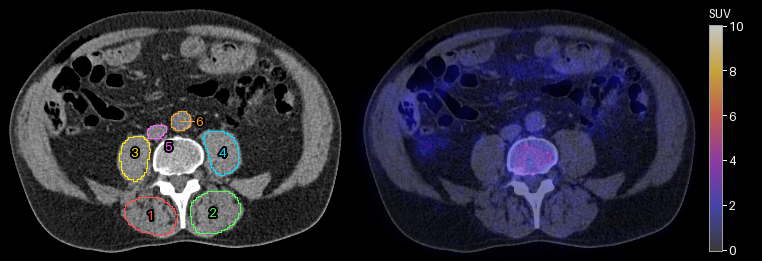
FDG PET/CT, axial slice; CT on the left, PET fused with CT on the right.
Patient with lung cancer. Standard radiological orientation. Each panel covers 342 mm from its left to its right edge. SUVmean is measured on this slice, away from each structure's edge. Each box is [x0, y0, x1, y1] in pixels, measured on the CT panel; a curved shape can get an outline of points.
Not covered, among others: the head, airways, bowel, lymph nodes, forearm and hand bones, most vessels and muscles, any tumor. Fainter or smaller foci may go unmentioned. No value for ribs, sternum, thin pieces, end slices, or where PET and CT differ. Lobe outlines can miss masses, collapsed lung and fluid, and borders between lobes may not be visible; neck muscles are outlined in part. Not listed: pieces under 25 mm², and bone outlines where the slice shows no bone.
Abdominal level.
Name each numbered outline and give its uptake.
1: right deep back muscles, SUVmean 0.7
2: left deep back muscles, SUVmean 0.8
3: right psoas, SUVmean 0.7
4: left psoas, SUVmean 0.7
5: inferior vena cava
6: aorta, SUVmean 1.8
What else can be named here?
Vertebra: [153, 137, 203, 175] and outline 191,180 197,180 200,187 187,199 184,206 184,227 181,227 178,205 169,195 162,193 161,186 155,183 169,183 176,194 181,194; SUVmean 2.5